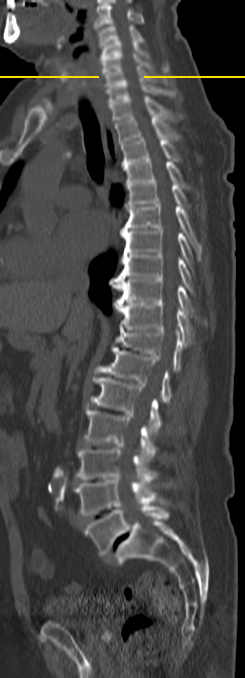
The yellow line on this side view shows where the following axial slice lies.
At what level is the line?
The line runs through the body of C6.
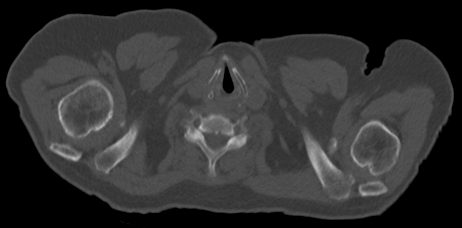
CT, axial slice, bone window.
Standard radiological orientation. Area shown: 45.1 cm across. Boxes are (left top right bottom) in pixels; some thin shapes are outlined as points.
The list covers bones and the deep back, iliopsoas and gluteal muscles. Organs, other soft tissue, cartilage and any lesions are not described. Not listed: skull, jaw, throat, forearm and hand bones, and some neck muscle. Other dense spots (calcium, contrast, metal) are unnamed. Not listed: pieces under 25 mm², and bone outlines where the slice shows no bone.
Anatomy:
C6 vertebra: (184 110 247 135) and outline 186,138 203,138 212,150 219,150 229,141 245,143 239,148 228,149 221,154 214,163 214,174 211,174 206,153 197,143
Part of C7: (184 124 203 138) and (228 133 247 141)
Left clavicle: outline 307,135 337,169 353,176 354,183 346,197 337,198 319,178 309,156
Right clavicle: (94 127 136 172)
Left humerus: (350 119 399 176)
Right humerus: (58 80 112 139)
Left scapula: (358 177 386 195)
Right scapula: (50 142 81 160)
Left deep back muscles (part): (221 152 250 177)
Right deep back muscles (part): (175 146 199 171)